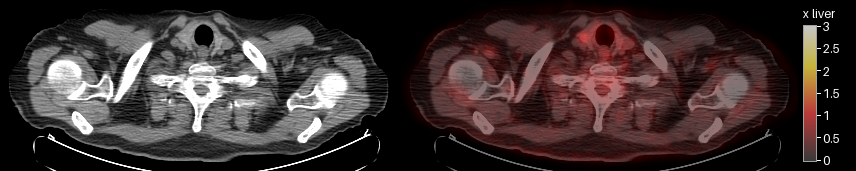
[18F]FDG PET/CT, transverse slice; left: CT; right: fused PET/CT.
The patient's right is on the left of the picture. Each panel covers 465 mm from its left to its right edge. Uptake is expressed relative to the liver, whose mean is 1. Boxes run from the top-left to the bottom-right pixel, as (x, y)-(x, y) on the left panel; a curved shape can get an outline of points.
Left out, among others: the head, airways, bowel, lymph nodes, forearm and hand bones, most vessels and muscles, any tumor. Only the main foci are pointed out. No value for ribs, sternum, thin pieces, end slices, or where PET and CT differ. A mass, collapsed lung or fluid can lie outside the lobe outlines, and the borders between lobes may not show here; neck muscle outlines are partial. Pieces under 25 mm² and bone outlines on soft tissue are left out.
Level of the thoracic inlet.
[{"structure": "left thyroid lobe", "location": "(212, 26)-(222, 53)"}, {"structure": "right thyroid lobe", "location": "(178, 28)-(193, 48)"}, {"structure": "left deep back muscles", "location": "(205, 101)-(229, 129)", "uptake": "mean uptake 0.4 times the liver's"}, {"structure": "right deep back muscles", "location": "(170, 97)-(191, 123)", "uptake": "mean uptake 0.4 times the liver's"}, {"structure": "left clavicle", "location": "(244, 42)-(266, 72)"}, {"structure": "right clavicle", "location": "outline (146, 44) (150, 46) (130, 86) (117, 101) (111, 100) (131, 58)"}, {"structure": "left humerus", "location": "(317, 73)-(347, 105)", "uptake": "mean uptake 0.1 times the liver's"}, {"structure": "right humerus", "location": "(48, 59)-(84, 96)", "uptake": "mean uptake 0.2 times the liver's"}, {"structure": "left scapula", "location": "(287, 86)-(332, 111) and (298, 117)-(321, 141)", "uptake": "mean uptake 0.2 times the liver's"}, {"structure": "right scapula", "location": "(66, 76)-(113, 101) and (71, 111)-(91, 133)", "uptake": "mean uptake 0.3 times the liver's"}, {"structure": "vertebrae (parts of two levels)", "location": "(189, 62)-(214, 73) and outline (190, 77) (211, 77) (226, 91) (205, 107) (197, 131) (192, 127) (196, 113) (193, 104) (183, 93) (169, 89)"}, {"structure": "right rib", "location": "(152, 75)-(183, 86)"}, {"structure": "left ribs", "location": "(222, 75)-(255, 86) and (236, 101)-(252, 105)"}]